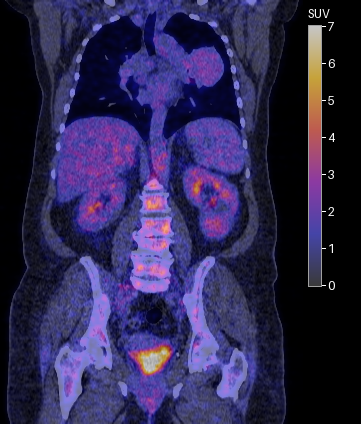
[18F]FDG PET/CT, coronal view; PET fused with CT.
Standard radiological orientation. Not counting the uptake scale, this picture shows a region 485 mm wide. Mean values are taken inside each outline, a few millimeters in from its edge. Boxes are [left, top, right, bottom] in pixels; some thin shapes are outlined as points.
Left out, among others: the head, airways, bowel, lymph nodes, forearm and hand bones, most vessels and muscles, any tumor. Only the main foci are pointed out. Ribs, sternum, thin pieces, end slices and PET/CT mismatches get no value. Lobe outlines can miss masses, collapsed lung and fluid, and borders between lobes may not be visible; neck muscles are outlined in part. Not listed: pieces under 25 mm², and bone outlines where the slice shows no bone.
The plane lies in the middle of the trunk.
| Structure | Location | Uptake |
|---|---|---|
| right adrenal gland | [124, 156, 134, 170] | - |
| urinary bladder | [152, 351, 169, 361] and [137, 358, 139, 361] | peak over SUV 7, where the scale ends |
| left kidney | [183, 167, 238, 239] | SUVmean about 2.4, similar to the liver |
| right kidney | [77, 182, 125, 230] | SUVmean about 2.1, similar to the liver |
| liver | [57, 116, 139, 202] | SUVmean about 2.1 |
| left lower lobe | [164, 92, 240, 136] | SUVmean about 0.6, well below the liver |
| right lower lobe | [65, 83, 151, 140] | SUVmean about 0.5, well below the liver |
| right middle lobe | [77, 73, 118, 87] | - |
| left upper lobe | outline 179,13 186,15 197,23 207,24 214,32 214,35 222,41 228,58 232,93 213,91 212,93 205,93 200,97 195,97 185,91 185,86 189,86 192,81 198,92 202,86 204,88 212,88 221,80 225,66 221,53 215,48 214,38 212,39 212,44 208,46 205,42 200,46 193,46 188,52 172,35 164,31 168,21 | SUVmean about 0.4, well below the liver |
| right upper lobe | [79, 17, 139, 78] | SUVmean about 0.5, well below the liver |
| spleen | [185, 118, 243, 173] | SUVmean about 1.8, similar to the liver |
| left atrium | [148, 73, 171, 97] | SUVmean about 1.6, below the liver |
| aorta | [150, 105, 165, 175] and [155, 34, 175, 50] | SUVmean about 1.7, below the liver |
| pulmonary artery | [126, 60, 151, 74] and [168, 51, 183, 65] | SUVmean about 1.4, below the liver |
| right gluteus maximus | [43, 319, 47, 333] | - |
| left gluteus medius | [205, 265, 253, 346] | SUVmean about 0.6 |
| right gluteus medius | [46, 263, 86, 354] | SUVmean about 0.8 |
| left gluteus minimus | outline 210,315 229,343 226,348 222,346 213,333 212,326 209,322 | SUVmean about 1.0 |
| right gluteus minimus | outline 86,302 90,302 88,324 78,340 65,346 65,341 72,335 79,322 79,317 | SUVmean about 0.9 |
| left psoas | [169, 201, 195, 286] | SUVmean about 0.9 |
| right iliopsoas | outline 135,197 137,199 137,202 139,203 139,209 137,210 136,226 132,233 132,247 129,253 128,262 122,271 116,276 116,280 111,287 111,290 109,292 104,292 98,273 98,266 102,266 112,276 117,275 116,270 112,264 114,236 119,221 121,221 126,215 | SUVmean about 0.9 |
| left ilium and acetabulum | [185, 255, 217, 372] | SUVmean about 1.7 |
| left inferior pubic (ischiopubic) ramus | [171, 383, 181, 397] | - |
| right ilium and acetabulum | [79, 255, 111, 369] | SUVmean about 1.7 |
| right inferior pubic (ischiopubic) ramus | [119, 381, 126, 395] | - |
| sacrum | [130, 276, 168, 292] | SUVmean about 2.2 |
| left clavicle | [198, 0, 206, 5] | - |
| right clavicle | [105, 0, 114, 7] | - |
| left femur | [217, 349, 246, 400] and [199, 347, 217, 365] | SUVmean about 1.4 |
| right femur | [54, 343, 102, 419] | SUVmean about 1.5 |
| left humerus | [246, 0, 254, 5] | - |
| vertebrae (parts of five levels) | [144, 180, 160, 188] and [140, 191, 170, 211] and [138, 216, 170, 235] and [137, 236, 170, 256] and [132, 257, 170, 277] | SUVmean about 2.7 |
| right ribs | [110, 17, 118, 22] and [93, 24, 100, 31] and [82, 39, 88, 46] and [77, 54, 80, 63] and [75, 73, 78, 80] and [70, 90, 74, 97] and [65, 105, 68, 113] and [60, 124, 64, 132] and [56, 143, 59, 149] and [51, 169, 54, 177] | - |
| left ribs | [189, 15, 198, 20] and [208, 23, 215, 27] and [221, 36, 226, 42] and [227, 49, 231, 57] and [230, 66, 234, 72] and [233, 81, 238, 89] and [236, 98, 241, 108] and [240, 118, 243, 127] and [243, 141, 245, 147] and [246, 169, 248, 177] | - |
On PET there is increased uptake at [135, 345, 169, 374], in or next to the urinary bladder (peak over SUV 7, where the scale ends). On PET there is increased uptake at [193, 180, 200, 192] and [215, 184, 217, 187], in or next to the left kidney (brightest of these: peak SUV 5.3 in this picture). On PET there is increased uptake at [89, 208, 92, 211] and [94, 204, 97, 205], in or next to the right kidney (highest among them: peak SUV 4.4 in this picture).